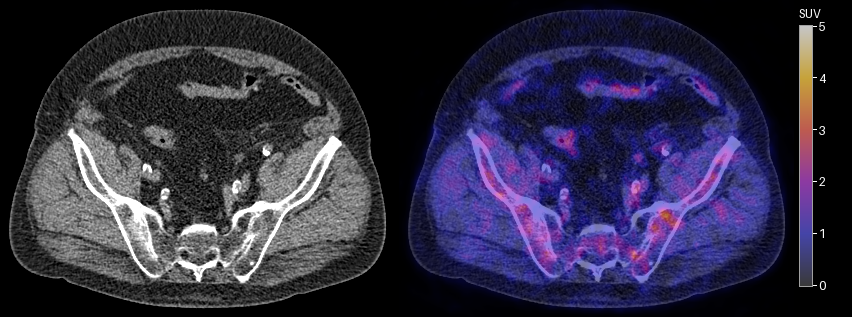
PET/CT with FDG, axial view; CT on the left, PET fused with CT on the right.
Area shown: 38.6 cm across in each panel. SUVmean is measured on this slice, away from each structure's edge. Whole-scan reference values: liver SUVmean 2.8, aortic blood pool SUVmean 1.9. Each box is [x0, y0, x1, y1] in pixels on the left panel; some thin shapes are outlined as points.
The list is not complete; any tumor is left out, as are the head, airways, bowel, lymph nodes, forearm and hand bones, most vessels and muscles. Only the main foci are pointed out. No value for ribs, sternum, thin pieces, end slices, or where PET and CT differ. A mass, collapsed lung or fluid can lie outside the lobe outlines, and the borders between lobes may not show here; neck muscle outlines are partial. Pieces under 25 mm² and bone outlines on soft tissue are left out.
Pelvic level.
Outlined structures:
- Left iliac artery: [263, 143, 271, 154]
- Right iliac artery: [143, 163, 150, 176]
- Left iliac vein: [237, 174, 250, 193]
- Right iliac vein: [148, 169, 159, 180]
- Left deep back muscles: [208, 271, 227, 284]
- Right deep back muscles: [166, 268, 191, 282]; SUVmean about 0.6
- Left gluteus maximus: [258, 245, 342, 282]; SUVmean about 0.7
- Right gluteus maximus: [38, 234, 137, 282]; SUVmean about 0.9
- Left gluteus medius: [272, 163, 367, 250]; SUVmean about 1.0
- Right gluteus medius: [31, 151, 119, 242]; SUVmean about 1.1
- Left gluteus minimus: outline 337,149 341,149 347,158 345,167 334,175 319,196 297,210 295,208 314,193; SUVmean about 1.0
- Right gluteus minimus: outline 60,143 70,146 80,179 102,201 105,211 98,211 72,190 58,162; SUVmean about 1.0
- Left iliopsoas: [258, 135, 325, 200]; SUVmean about 1.1
- Right iliopsoas: [81, 131, 139, 194]; SUVmean about 1.3
- Left ilium: outline 332,135 341,141 341,145 331,154 313,193 285,212 261,261 244,282 240,281 232,269 237,267 238,258 245,250 255,203 273,203 285,197 303,179; SUVmean about 1.7
- Right ilium: outline 71,129 84,141 100,176 115,191 137,201 137,211 156,255 154,270 159,276 149,276 135,262 111,208 86,185 74,141 68,134; SUVmean about 1.8
- Sacrum: [138, 206, 254, 281]; SUVmean about 1.4